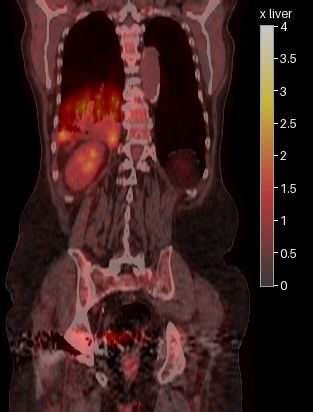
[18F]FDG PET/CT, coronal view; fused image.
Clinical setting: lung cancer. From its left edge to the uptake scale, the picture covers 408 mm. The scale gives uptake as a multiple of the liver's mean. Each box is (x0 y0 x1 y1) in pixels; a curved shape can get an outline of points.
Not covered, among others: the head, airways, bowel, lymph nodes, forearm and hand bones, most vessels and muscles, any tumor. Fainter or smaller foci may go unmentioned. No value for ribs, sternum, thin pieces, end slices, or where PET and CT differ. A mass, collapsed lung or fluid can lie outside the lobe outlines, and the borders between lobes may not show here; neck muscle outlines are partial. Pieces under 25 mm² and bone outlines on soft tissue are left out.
The plane lies in the back part of the trunk.
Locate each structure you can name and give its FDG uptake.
Right kidney (65 144 104 189): mean uptake 1.5 times the liver's. Left lower lobe (155 72 204 171): mean uptake 0.2 times the liver's. The right lower lobe is at (62 53 124 96), mean uptake 0.3 times the liver's. The left upper lobe is at (145 19 195 86), mean uptake 0.2 times the liver's. Right upper lobe (63 12 118 68): mean uptake 0.2 times the liver's. Aorta, (141 47 160 99), mean uptake 0.6 times the liver's. Left deep back muscles (131 175 171 255) and (135 0 151 8): mean uptake 0.3 times the liver's. Right deep back muscles, (89 181 124 255) and (109 0 124 11), mean uptake 0.4 times the liver's. Left gluteus maximus, (196 278 222 342), mean uptake 0.4 times the liver's. The right gluteus maximus is at (33 309 49 333), mean uptake 0.4 times the liver's. Left gluteus medius (171 253 192 314): mean uptake 0.3 times the liver's. The right gluteus medius is at (42 253 73 314), mean uptake 0.4 times the liver's. The left hip bone is at (157 321 184 383), mean uptake 0.7 times the liver's. The left ilium is at (155 247 173 299), mean uptake 0.7 times the liver's. Right hip bone, (64 250 96 364), mean uptake 0.9 times the liver's. Right inferior pubic (ischiopubic) ramus and ischium: (95 371 105 386). The sacrum is at (88 265 157 302), mean uptake 0.7 times the liver's. Right femur at (40 365 43 370). Left scapula outline 210,0 220,0 220,2 217,3 214,11 210,12 203,25 209,41 211,66 211,90 209,93 210,66 207,55 207,37 202,30 202,25 195,18 189,18 188,12 191,12 192,16 201,16: mean uptake 0.4 times the liver's. The right scapula is at outline 35,0 44,0 48,8 52,9 53,12 55,9 66,9 66,11 61,11 60,15 53,15 48,25 46,58 50,86 47,86 45,74 47,19 45,12 42,11, mean uptake 0.6 times the liver's. Vertebrae (parts of 17 levels) (127 0 131 5) and (120 6 136 11) and (132 9 151 21) and (111 12 125 21) and (122 25 138 43) and (122 41 138 55) and (127 56 135 68) and (127 81 140 93) and (127 94 144 105) and (125 106 150 124) and (125 125 151 143) and (125 144 129 155) and (141 147 149 158) and (119 159 126 171) and (126 162 132 168) and (137 162 141 168) and (143 162 148 171) and (123 169 136 183) and (117 178 121 183) and (126 187 132 202) and (125 206 129 221) and (124 225 128 236) and (124 237 128 252) and (113 253 140 264) and (137 256 140 258): mean uptake 1.0 times the liver's. Right ribs: (76 12 87 21) and (108 12 113 18) and (116 25 119 33) and (62 28 68 36) and (59 44 62 52) and (58 59 61 68) and (57 75 61 83) and (57 94 60 105) and (53 115 57 127) and (51 144 55 152) and (118 147 122 152) and (53 172 57 180) and (65 197 72 202). Left ribs at (150 9 169 15) and (182 22 189 30) and (140 25 144 33) and (189 37 193 46) and (193 56 197 61) and (195 69 199 80) and (199 91 202 102) and (204 112 207 124) and (206 137 209 149) and (151 147 155 161) and (203 169 207 177) and (188 190 195 196).
Increased uptake in or close to the right kidney lies at (87 162 91 168) and (92 153 94 155); highest among them: peak uptake 2.3 times the liver's mean.
Increased uptake in the chest, right of the midline covers (63 91 120 143) (peak uptake 2.3 times the liver's mean). Focal uptake in the chest, right of the midline, at (59 119 75 139): peak uptake 2.3 times the liver's mean.